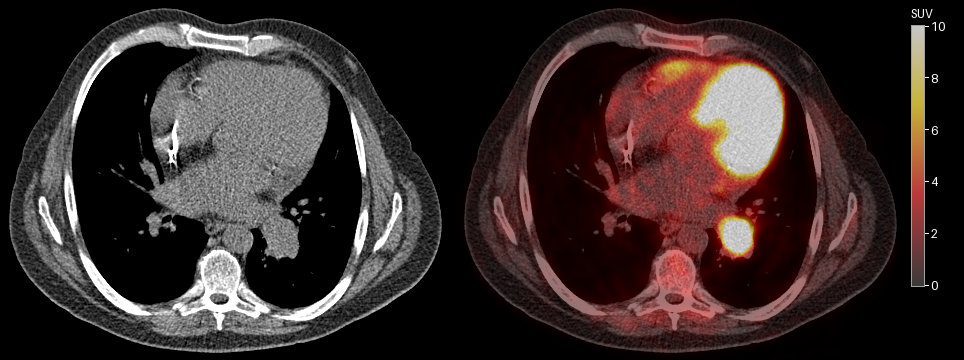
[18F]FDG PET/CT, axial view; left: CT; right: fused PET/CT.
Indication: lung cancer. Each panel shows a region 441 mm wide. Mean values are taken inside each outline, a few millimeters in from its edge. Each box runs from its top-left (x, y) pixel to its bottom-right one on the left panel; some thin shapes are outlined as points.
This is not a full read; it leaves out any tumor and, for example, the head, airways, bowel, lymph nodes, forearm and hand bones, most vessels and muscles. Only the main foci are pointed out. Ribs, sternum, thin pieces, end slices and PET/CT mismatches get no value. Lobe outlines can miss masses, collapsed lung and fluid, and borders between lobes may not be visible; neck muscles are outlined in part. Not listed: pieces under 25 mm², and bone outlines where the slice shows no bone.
Thoracic level.
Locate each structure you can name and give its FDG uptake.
Left lower lobe (247, 237) to (349, 307): SUVmean about 0.6. Right lower lobe, (78, 197) to (207, 304), SUVmean about 0.6. The right middle lobe is at (73, 43) to (194, 204), SUVmean about 0.6. Left upper lobe, (284, 88) to (360, 248), SUVmean about 0.8. The myocardium is at outline (296, 72) (311, 78) (320, 89) (328, 111) (328, 125) (314, 159) (298, 170) (281, 173) (273, 167) (273, 160) (297, 154) (309, 142) (315, 128) (315, 109) (307, 95) (300, 90) (284, 94) (258, 127) (236, 124) (236, 120) (268, 86), over SUV 10, where the scale ends. The left atrium is at (178, 152) to (267, 213), SUVmean about 1.9. Right atrium (152, 85) to (215, 153): SUVmean about 2.0. Left ventricle, (236, 91) to (314, 162), over SUV 10, where the scale ends. Right ventricle, (195, 60) to (295, 124), SUVmean about 4.5. Aorta (222, 225) to (254, 253) and (213, 128) to (237, 151): SUVmean about 2.0. The pulmonary artery is at (276, 231) to (297, 253). The left deep back muscles are at (225, 312) to (266, 331), SUVmean about 1.7. Right deep back muscles, (164, 311) to (214, 331), SUVmean about 1.9. Left scapula at outline (396, 193) (400, 198) (400, 211) (386, 239) (375, 249) (391, 218). Right scapula at (40, 198) to (59, 241). Sternum at (187, 28) to (249, 52). The vertebrae (parts of two levels) are at (181, 251) to (258, 316) and (213, 312) to (223, 328), SUVmean about 2.8. Right ribs: outline (113, 45) (114, 51) (118, 53) (95, 75) (84, 95) (77, 119) (71, 125) (85, 77) and (65, 175) to (77, 231) and outline (82, 256) (119, 296) (151, 315) (131, 313) (111, 302) (91, 279) and (163, 283) to (200, 313). The left ribs are at (352, 115) to (364, 176) and (355, 211) to (366, 255) and outline (342, 280) (348, 280) (343, 293) (318, 315) (308, 319) (272, 316) (275, 313) (284, 316) (315, 305) and outline (242, 284) (258, 300) (269, 307) (268, 313) (262, 312) (240, 295) (239, 289).
There is a focus of increased uptake in the chest, left of the midline, next to the left upper lobe and the left lower lobe (peak over SUV 10, where the scale ends), at (261, 214) to (301, 256).